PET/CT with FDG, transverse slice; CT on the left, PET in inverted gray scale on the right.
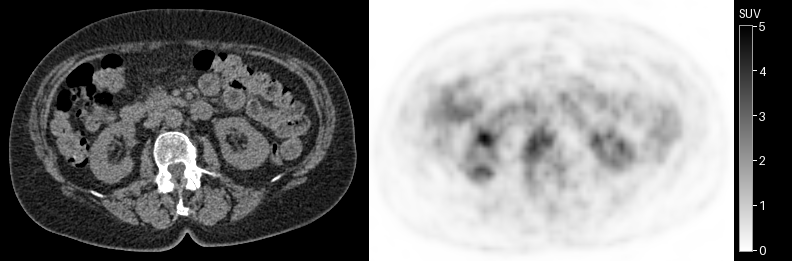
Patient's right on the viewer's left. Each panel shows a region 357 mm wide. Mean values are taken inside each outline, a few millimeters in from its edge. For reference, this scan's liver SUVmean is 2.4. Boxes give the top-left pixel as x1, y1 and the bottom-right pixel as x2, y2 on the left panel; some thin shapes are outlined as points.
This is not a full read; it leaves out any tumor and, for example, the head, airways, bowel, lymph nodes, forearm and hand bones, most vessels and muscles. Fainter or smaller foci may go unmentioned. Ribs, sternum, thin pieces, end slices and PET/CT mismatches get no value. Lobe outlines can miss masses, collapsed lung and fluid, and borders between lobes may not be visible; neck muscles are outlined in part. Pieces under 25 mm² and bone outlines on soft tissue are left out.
Abdominal level.
| Structure | Location | Uptake |
|---|---|---|
| left kidney | x1=215 y1=117 x2=268 y2=168 | SUVmean 2.0, below the liver |
| right kidney | x1=90 y1=122 x2=134 y2=182 | SUVmean 2.3, similar to the liver |
| pancreas | x1=144 y1=89 x2=177 y2=113 | SUVmean 1.7, below the liver |
| aorta | x1=164 y1=109 x2=181 y2=127 | SUVmean 1.5, below the liver |
| inferior vena cava | x1=144 y1=114 x2=160 y2=127 | - |
| left deep back muscles | x1=190 y1=182 x2=255 y2=222 | SUVmean 0.6 |
| right deep back muscles | x1=109 y1=191 x2=174 y2=225 | SUVmean 0.7 |
| left psoas | x1=201 y1=137 x2=217 y2=165 | - |
| right psoas | x1=141 y1=146 x2=152 y2=176 | - |
| vertebrae (parts of two levels) | x1=153 y1=131 x2=218 y2=192 and x1=187 y1=179 x2=194 y2=188 and x1=164 y1=182 x2=172 y2=192 and x1=178 y1=200 x2=188 y2=215 | SUVmean 2.6 |
| right rib | x1=90 y1=191 x2=101 y2=196 | - |
Increased uptake in or close to the right kidney lies at x1=111 y1=134 x2=120 y2=143; peak SUV 4.9 in this picture.